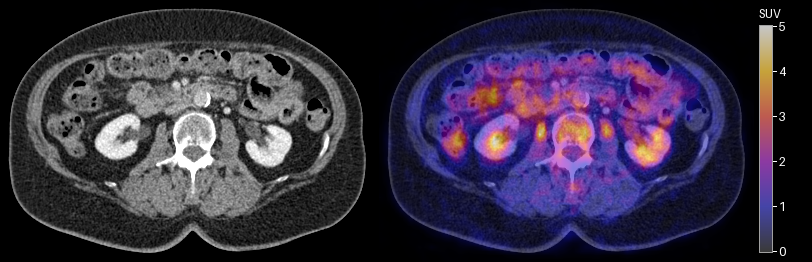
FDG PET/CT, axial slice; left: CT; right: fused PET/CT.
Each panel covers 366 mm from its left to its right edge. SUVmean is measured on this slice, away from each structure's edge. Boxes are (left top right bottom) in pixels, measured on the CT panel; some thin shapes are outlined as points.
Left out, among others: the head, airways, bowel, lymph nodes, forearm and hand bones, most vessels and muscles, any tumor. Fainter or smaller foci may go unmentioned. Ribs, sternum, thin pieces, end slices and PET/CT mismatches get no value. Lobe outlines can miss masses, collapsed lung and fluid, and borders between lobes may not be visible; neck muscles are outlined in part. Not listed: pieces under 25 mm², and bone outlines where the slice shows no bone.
The slice passes through the abdomen.
[{"structure": "left kidney", "location": "(246 126 291 166)", "uptake": "SUVmean about 3.2"}, {"structure": "right kidney", "location": "(95 113 140 158)", "uptake": "SUVmean about 2.4"}, {"structure": "aorta", "location": "(193 93 209 106)"}, {"structure": "inferior vena cava", "location": "(166 101 186 114)"}, {"structure": "left deep back muscles", "location": "(199 167 257 215)", "uptake": "SUVmean about 1.1"}, {"structure": "right deep back muscles", "location": "(126 169 188 214)", "uptake": "SUVmean about 1.1"}, {"structure": "left psoas", "location": "(221 119 237 157)", "uptake": "SUVmean about 1.4"}, {"structure": "right psoas", "location": "(150 124 168 157)"}, {"structure": "vertebra", "location": "(158 112 215 180)", "uptake": "SUVmean about 3.0"}, {"structure": "right rib", "location": "(105 181 115 185)"}, {"structure": "left ribs", "location": "(321 136 328 154) and (278 175 288 180)"}]
On PET there is increased uptake at (260 147 266 152), in or next to the left kidney (peak SUV 4.2 in this picture). On PET there is increased uptake at (111 136 122 148), in or next to the right kidney (peak SUV 4.9 in this picture).
Focal uptake in the right psoas, at (159 128 164 136): peak SUV 4.6 in this picture.